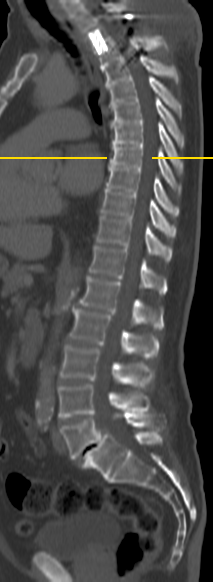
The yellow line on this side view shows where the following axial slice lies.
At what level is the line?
The line crosses the T8 vertebral body.
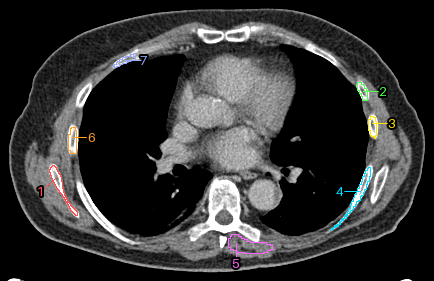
CT, axial slice, soft-tissue window.
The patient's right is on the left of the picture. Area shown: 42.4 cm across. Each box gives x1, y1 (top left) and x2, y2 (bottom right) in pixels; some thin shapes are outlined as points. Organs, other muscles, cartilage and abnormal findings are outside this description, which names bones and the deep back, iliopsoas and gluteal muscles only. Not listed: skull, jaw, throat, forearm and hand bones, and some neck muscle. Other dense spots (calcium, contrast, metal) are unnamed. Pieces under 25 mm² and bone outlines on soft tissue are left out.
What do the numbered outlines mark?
1: right scapula
2: left rib
3: left rib
4: left rib
5: left deep back muscles
6: right rib
7: right rib
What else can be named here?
Part of T7: x1=220 y1=236 x2=226 y2=246
T8 vertebra: outline 216,181 229,181 235,185 239,221 255,228 258,240 251,240 235,229 226,232 210,229 191,240 188,231 210,217 210,191
Sternum: x1=201 y1=27 x2=248 y2=42
Left scapula: x1=371 y1=168 x2=386 y2=201
Right deep back muscles: x1=173 y1=233 x2=218 y2=252
Right ribs: x1=76 y1=85 x2=90 y2=107 and outline 77,184 86,190 102,217 113,225 123,238 139,243 122,240 97,221 83,203
Left rib: x1=310 y1=47 x2=336 y2=66